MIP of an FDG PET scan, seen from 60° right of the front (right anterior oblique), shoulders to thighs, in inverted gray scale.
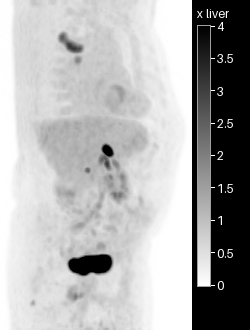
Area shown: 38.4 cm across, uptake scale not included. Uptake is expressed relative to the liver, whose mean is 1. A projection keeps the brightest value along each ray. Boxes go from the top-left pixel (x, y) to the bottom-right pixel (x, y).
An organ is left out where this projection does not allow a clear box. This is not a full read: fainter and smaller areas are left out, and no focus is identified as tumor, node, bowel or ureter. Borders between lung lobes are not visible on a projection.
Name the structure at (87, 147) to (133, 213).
Left kidney, up to 3.2 x liver.
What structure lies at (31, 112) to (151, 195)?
Liver, around 1.1 on the scale as projected.
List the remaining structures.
Bladder: (65, 252) to (114, 278); peak above the display maximum of 4 x liver
Increased uptake in the right lung field, in or next to the upper lobe of the right lung covers (56, 32) to (84, 53) (up to 3.2 x liver). A focus of increased uptake lies in the chest, right of the midline, at (74, 57) to (82, 65); up to 1.9 x liver.